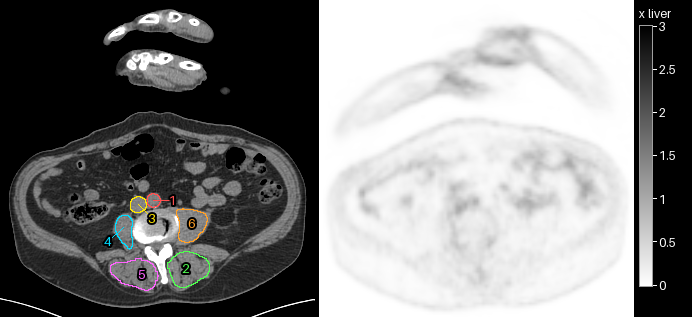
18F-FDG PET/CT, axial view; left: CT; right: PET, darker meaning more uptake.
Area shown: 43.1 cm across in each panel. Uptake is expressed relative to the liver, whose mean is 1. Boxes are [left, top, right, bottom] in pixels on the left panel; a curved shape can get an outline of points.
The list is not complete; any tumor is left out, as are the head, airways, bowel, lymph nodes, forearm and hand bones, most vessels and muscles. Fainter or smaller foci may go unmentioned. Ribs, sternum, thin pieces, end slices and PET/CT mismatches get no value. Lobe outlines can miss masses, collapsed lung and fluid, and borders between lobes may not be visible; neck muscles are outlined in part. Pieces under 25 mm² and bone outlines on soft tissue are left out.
Abdomen.
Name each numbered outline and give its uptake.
1: aorta, mean uptake 0.7 times the liver's
2: left deep back muscles, mean uptake 0.2 times the liver's
3: inferior vena cava, mean uptake 0.7 times the liver's
4: right psoas, mean uptake 0.3 times the liver's
5: right deep back muscles, mean uptake 0.3 times the liver's
6: left psoas, mean uptake 0.2 times the liver's
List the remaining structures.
Vertebrae (parts of two levels): [133, 220, 161, 242] and [164, 244, 172, 254] and [145, 246, 149, 252] and [148, 249, 169, 283]; mean uptake 0.4 times the liver's